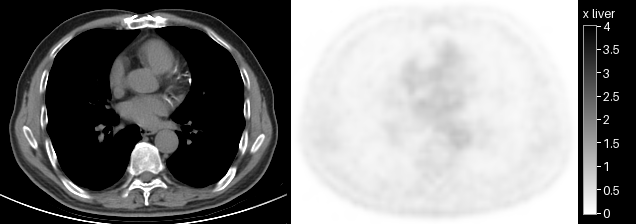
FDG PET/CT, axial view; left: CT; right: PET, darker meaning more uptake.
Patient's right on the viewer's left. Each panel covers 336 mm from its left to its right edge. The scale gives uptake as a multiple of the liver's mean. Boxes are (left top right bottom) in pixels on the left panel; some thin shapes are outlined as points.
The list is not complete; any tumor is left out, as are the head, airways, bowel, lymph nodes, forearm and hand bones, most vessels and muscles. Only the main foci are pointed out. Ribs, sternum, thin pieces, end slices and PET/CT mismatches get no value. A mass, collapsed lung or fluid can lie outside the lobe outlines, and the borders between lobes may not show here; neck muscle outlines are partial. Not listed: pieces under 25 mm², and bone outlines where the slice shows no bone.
The slice passes through the chest.
| Structure | Location | Uptake |
|---|---|---|
| left lower lobe | (167 116 243 187) | mean uptake 0.2 times the liver's |
| right lower lobe | (49 113 139 189) | mean uptake 0.2 times the liver's |
| right middle lobe | (46 31 137 134) | mean uptake 0.2 times the liver's |
| left upper lobe | (158 26 244 126) | mean uptake 0.2 times the liver's |
| right upper lobe | (76 29 137 41) | - |
| left atrium | (123 95 169 125) | mean uptake 0.8 times the liver's |
| right atrium | (110 56 125 91) | mean uptake 0.7 times the liver's |
| right ventricle | (138 40 174 73) | mean uptake 0.7 times the liver's |
| aorta | (128 70 156 92) and (154 130 178 152) | mean uptake 0.8 times the liver's |
| left deep back muscles | (151 190 187 204) | mean uptake 0.3 times the liver's |
| right deep back muscles | (110 191 142 206) | mean uptake 0.3 times the liver's |
| left scapula | (252 135 263 151) | - |
| right scapula | (23 126 36 147) | - |
| sternum | (127 15 159 28) | - |
| vertebrae (parts of two levels) | (130 144 161 174) and outline 155,180 161,181 165,187 155,186 148,190 136,187 131,189 125,196 122,195 122,191 135,181 148,184 and (144 191 148 204) | mean uptake 0.5 times the liver's |
| right ribs | (51 41 66 56) and (40 72 47 92) and (41 107 47 128) and (46 142 56 167) and (64 181 88 197) | - |
| left ribs | (211 34 229 49) and (241 70 249 87) and (244 101 249 118) and (239 133 247 153) and (214 168 235 190) | - |